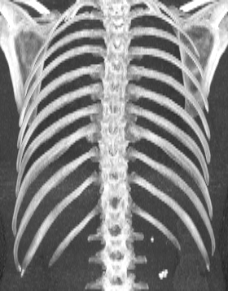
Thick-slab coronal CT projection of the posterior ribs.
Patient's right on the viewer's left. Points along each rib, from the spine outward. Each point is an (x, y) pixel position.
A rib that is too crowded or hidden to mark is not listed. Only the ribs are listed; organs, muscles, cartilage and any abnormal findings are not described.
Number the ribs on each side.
Right 3rd rib: (86, 15)
Right 4th rib: (88, 33) (67, 39) (47, 54)
Right 5th rib: (87, 48) (66, 55) (44, 72)
Right 6th rib: (86, 69) (65, 78) (43, 94)
Right 7th rib: (84, 91) (63, 100) (42, 115)
Right 8th rib: (83, 111) (62, 122) (41, 138)
Right 9th rib: (83, 132) (62, 146) (42, 162)
Right 10th rib: (83, 157) (63, 172) (43, 190)
Right 11th rib: (85, 184) (65, 202) (45, 226)
Right 12th rib: (86, 219) (66, 240)
Left 2nd rib: (163, 7)
Left 3rd rib: (144, 12) (165, 18)
Left 4th rib: (146, 30) (167, 35)
Left 5th rib: (146, 51) (166, 56)
Left 6th rib: (144, 72) (165, 77) (183, 93)
Left 7th rib: (143, 92) (163, 100) (183, 114)
Left 8th rib: (142, 112) (162, 122) (183, 137)
Left 9th rib: (141, 133) (162, 143) (184, 161)
Left 10th rib: (142, 156) (163, 170) (185, 187)
Left 11th rib: (143, 182) (165, 197) (187, 221)
Left 12th rib: (145, 215) (166, 232)